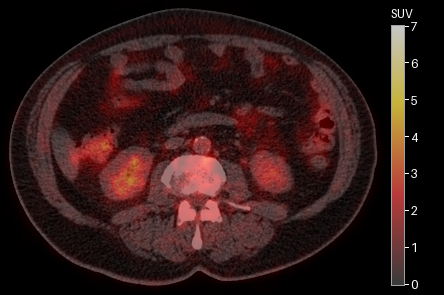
FDG PET/CT, axial view; fused image.
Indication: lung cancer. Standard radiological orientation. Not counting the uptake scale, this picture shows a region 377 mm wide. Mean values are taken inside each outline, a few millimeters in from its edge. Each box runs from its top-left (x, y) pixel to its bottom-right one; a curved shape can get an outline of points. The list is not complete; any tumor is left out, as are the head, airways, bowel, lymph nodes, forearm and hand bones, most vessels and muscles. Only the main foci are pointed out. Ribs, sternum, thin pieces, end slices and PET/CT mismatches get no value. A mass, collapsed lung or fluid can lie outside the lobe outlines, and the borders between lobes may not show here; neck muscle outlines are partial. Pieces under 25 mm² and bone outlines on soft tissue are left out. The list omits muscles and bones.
The slice passes through the abdomen.
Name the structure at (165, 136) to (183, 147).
Inferior vena cava.
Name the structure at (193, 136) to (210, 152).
Aorta, SUVmean 1.6.
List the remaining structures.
Liver: (51, 132) to (78, 180)
Left kidney: (250, 152) to (292, 192); SUVmean 2.0
Right kidney: (100, 145) to (152, 200); SUVmean 2.2